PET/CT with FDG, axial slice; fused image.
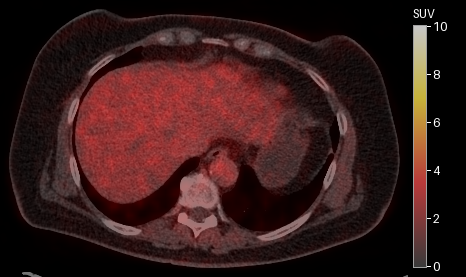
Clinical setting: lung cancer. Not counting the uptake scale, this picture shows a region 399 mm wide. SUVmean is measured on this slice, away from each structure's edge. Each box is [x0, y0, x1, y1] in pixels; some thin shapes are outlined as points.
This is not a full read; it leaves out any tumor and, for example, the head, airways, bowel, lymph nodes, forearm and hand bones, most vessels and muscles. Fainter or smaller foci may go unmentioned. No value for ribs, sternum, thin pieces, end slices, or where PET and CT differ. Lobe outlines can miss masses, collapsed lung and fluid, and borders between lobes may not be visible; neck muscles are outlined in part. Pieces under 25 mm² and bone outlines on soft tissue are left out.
Lower chest and upper abdomen.
Liver [75, 62, 273, 201]: SUVmean about 2.6. Left lower lobe [223, 155, 332, 229]: SUVmean about 0.6, well below the liver. Right lower lobe outline 192,158 198,158 198,163 179,181 173,205 158,217 134,225 114,220 95,205 80,175 81,170 94,191 108,201 131,204 155,193 183,162: SUVmean about 0.8, well below the liver. Right middle lobe: outline 137,47 141,49 138,60 115,66 98,78 92,78 109,62 121,58. The left upper lobe is at [331, 122, 338, 144]. Stomach [259, 119, 307, 184]: SUVmean about 0.8, well below the liver. The right ventricle is at [263, 84, 284, 98]. Aorta [209, 156, 238, 186]: SUVmean about 2.5, similar to the liver. The inferior vena cava is at [183, 139, 208, 157], SUVmean about 2.1, below the liver. Left deep back muscles, [200, 229, 244, 249], SUVmean about 1.2. Right deep back muscles, [152, 226, 191, 245], SUVmean about 1.0. The vertebrae (parts of two levels) are at [180, 175, 218, 208] and [179, 216, 216, 235] and [206, 216, 215, 220]. Right ribs: [88, 56, 111, 75] and [68, 99, 78, 123] and [71, 158, 79, 188] and [105, 221, 141, 234]. The left ribs are at [309, 72, 328, 91] and [337, 113, 345, 135] and [323, 162, 335, 189] and [218, 206, 225, 219] and outline 306,215 308,215 307,218 301,225 279,237 270,240 262,240 257,237 275,232.